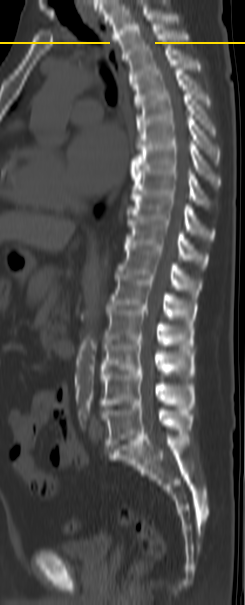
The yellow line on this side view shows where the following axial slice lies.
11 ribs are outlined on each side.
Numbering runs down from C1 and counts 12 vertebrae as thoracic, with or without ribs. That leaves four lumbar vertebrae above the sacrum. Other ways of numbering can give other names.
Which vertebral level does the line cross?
The slice is at T2.
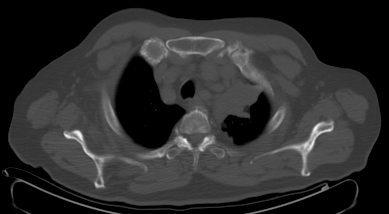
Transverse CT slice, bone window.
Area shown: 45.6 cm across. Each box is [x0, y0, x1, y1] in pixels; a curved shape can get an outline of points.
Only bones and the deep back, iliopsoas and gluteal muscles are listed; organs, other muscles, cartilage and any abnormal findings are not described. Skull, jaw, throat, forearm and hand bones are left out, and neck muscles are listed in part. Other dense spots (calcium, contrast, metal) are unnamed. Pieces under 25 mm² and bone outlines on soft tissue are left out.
The T2 vertebra is at [180, 109, 209, 133] and [188, 147, 203, 165]. The part of T3 is at [166, 138, 189, 158] and [211, 148, 224, 157] and [200, 137, 209, 147]. The left 1st rib is at outline 245,50 250,52 247,62 259,70 270,87 272,96 259,90 237,65 237,62 244,59 242,54. The left 2nd rib is at [268, 108, 284, 131]. Left 3rd rib: [225, 148, 235, 154]. Right 1st rib at [140, 42, 161, 65]. Right 2nd rib: [104, 99, 119, 134]. Right 3rd rib: outline 176,129 179,130 178,139 165,154 153,158 142,158 138,155 148,154 166,145 175,137. Sternum at [166, 36, 224, 56]. Left clavicle at [218, 50, 225, 57]. Left scapula: outline 330,119 334,124 333,129 322,133 315,140 307,161 309,173 303,175 301,155 294,149 278,150 304,141 317,122. Right scapula: outline 74,129 81,131 87,147 93,153 112,153 134,162 117,158 106,160 102,166 103,186 97,187 97,169 94,162 76,140 68,139 64,135 64,131. Left deep back muscles: [200, 152, 228, 171]. The right deep back muscles are at [165, 151, 191, 174].